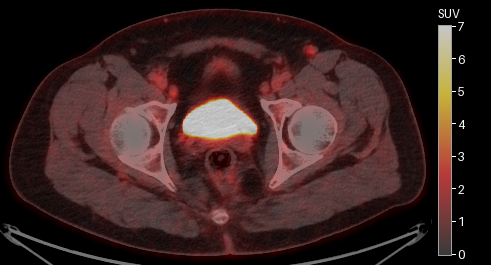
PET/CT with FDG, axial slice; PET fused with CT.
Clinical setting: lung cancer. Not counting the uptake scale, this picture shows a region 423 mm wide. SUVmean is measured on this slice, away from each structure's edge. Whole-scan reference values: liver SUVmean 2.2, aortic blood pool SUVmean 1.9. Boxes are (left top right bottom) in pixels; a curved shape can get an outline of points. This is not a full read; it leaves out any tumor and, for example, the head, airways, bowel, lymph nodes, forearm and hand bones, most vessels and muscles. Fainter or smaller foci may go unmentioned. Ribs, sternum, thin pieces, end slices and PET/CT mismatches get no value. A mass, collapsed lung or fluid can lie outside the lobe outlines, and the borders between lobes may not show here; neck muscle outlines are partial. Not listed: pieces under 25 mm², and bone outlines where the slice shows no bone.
Pelvis.
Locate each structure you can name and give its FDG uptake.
[{"structure": "urinary bladder", "location": "(182 98 256 134)", "uptake": "peak over SUV 7, where the scale ends"}, {"structure": "left external iliac or femoral artery", "location": "(281 71 290 79)"}, {"structure": "right external iliac or femoral artery", "location": "(148 72 156 80)"}, {"structure": "left external iliac or femoral vein", "location": "(271 75 282 90)"}, {"structure": "right external iliac or femoral vein", "location": "(156 77 166 88)"}, {"structure": "left gluteus maximus", "location": "(248 147 396 230)", "uptake": "SUVmean about 0.6"}, {"structure": "right gluteus maximus", "location": "(49 151 196 236)", "uptake": "SUVmean about 0.6"}, {"structure": "left gluteus medius", "location": "(358 89 381 157)", "uptake": "SUVmean about 0.8"}, {"structure": "right gluteus medius", "location": "(50 85 83 156)", "uptake": "SUVmean about 0.8"}, {"structure": "left gluteus minimus", "location": "(341 86 360 148)", "uptake": "SUVmean about 0.6"}, {"structure": "right gluteus minimus", "location": "(82 115 111 159)", "uptake": "SUVmean about 0.8"}, {"structure": "left iliopsoas", "location": "(282 66 325 100)", "uptake": "SUVmean about 0.8"}, {"structure": "right iliopsoas", "location": "(117 69 156 100)", "uptake": "SUVmean about 0.7"}, {"structure": "left hip bone around the acetabulum", "location": "outline 281,99 300,104 294,118 285,120 285,134 289,131 298,145 320,150 322,156 271,188 269,184 278,167 279,148 274,124 261,100", "uptake": "SUVmean about 1.1"}, {"structure": "right hip bone around the acetabulum", "location": "(120 101 175 189)", "uptake": "SUVmean about 1.0"}, {"structure": "coccyx or lowest sacrum", "location": "(211 210 227 223)"}, {"structure": "left femur", "location": "(289 104 337 153)", "uptake": "SUVmean about 0.4"}, {"structure": "right femur", "location": "(109 114 150 154)", "uptake": "SUVmean about 0.4"}]